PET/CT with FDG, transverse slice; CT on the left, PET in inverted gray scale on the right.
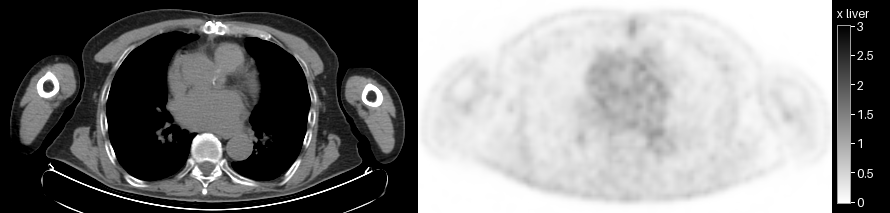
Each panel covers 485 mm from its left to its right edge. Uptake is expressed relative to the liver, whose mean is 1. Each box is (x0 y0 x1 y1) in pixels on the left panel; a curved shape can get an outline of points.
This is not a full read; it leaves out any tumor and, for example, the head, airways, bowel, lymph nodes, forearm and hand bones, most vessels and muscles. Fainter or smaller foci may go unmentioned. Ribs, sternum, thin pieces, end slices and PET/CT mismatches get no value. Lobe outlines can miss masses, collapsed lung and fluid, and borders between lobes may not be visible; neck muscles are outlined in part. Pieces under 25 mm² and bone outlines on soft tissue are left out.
Thoracic level.
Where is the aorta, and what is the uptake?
At (185 54 212 82) and (226 135 253 161); mean uptake 0.8 times the liver's.
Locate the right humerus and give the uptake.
At (37 71 58 96); mean uptake 0.2 times the liver's.
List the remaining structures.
Sternum: (203 22 227 34)
Right upper lobe: outline 171,32 197,36 178,45 168,61 149,79 122,86 109,97 114,77 128,55 146,41 and (112 141 118 145); mean uptake 0.2 times the liver's
Right ventricle: (214 45 243 70); mean uptake 0.7 times the liver's
Left atrium: (178 89 243 130); mean uptake 0.9 times the liver's
Right lower lobe: (113 126 194 180); mean uptake 0.4 times the liver's
Left upper lobe: (246 37 309 130); mean uptake 0.3 times the liver's
Myocardium: (240 76 254 91)
Right atrium: (168 57 183 89)
Right deep back muscles: (170 179 200 192); mean uptake 0.5 times the liver's
Left lower lobe: (232 126 304 180); mean uptake 0.4 times the liver's
Right middle lobe: (107 63 168 140); mean uptake 0.3 times the liver's
Left ribs: (298 59 307 74) and (309 89 315 102) and (308 112 314 125) and (303 132 310 147) and outline 223,160 233,172 247,179 253,185 234,181 223,170 221,166 and (280 161 299 184)
Left humerus: (362 83 382 106); mean uptake 0.2 times the liver's
Vertebrae (parts of two levels): (195 135 219 144) and (192 139 219 163) and (212 166 220 175) and (193 167 200 173) and (191 173 219 186)
Left deep back muscles: (209 180 245 194); mean uptake 0.5 times the liver's
Right ribs: (115 50 130 68) and (102 86 109 101) and (100 116 107 133) and (106 145 115 163) and (180 160 192 175) and (127 176 146 186)